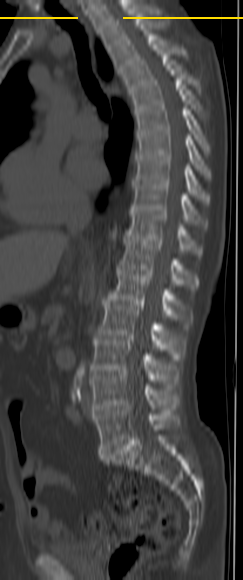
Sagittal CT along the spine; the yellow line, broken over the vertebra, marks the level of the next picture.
The slice is at T2.
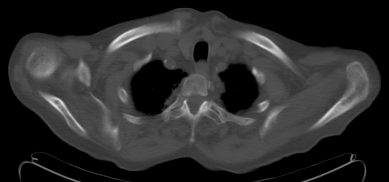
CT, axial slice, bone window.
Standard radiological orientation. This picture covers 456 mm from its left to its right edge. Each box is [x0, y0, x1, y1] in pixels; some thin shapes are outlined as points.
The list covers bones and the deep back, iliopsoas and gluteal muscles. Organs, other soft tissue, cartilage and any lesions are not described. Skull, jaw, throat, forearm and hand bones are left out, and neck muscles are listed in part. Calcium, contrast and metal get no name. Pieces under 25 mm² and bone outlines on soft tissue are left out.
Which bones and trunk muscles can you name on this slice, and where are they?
| Structure | Location |
|---|---|
| T2 vertebra | [181, 74, 207, 95] and [190, 111, 202, 126] |
| part of T3 | [166, 100, 191, 120] and [199, 101, 222, 124] |
| left 1st rib | [252, 69, 263, 83] |
| left 2nd rib | [257, 101, 268, 111] |
| left 3rd rib | outline 213,103 229,115 249,118 252,121 247,124 239,124 226,119 213,107 |
| right 1st rib | [134, 55, 150, 70] |
| right 2nd rib | [119, 89, 128, 103] |
| right 3rd rib | [163, 97, 179, 116] and [125, 115, 141, 123] |
| left clavicle | outline 249,33 270,40 284,53 290,66 268,50 240,35 |
| right clavicle | outline 177,22 177,31 160,30 144,34 108,53 109,45 129,30 140,27 171,27 |
| right humerus | [27, 48, 58, 80] |
| left scapula | outline 354,63 360,66 366,77 364,97 326,122 314,126 345,93 346,69 and [263, 117, 271, 128] |
| right scapula | outline 38,90 59,98 83,128 84,133 71,127 and [98, 102, 118, 141] and [63, 61, 89, 84] |
| left deep back muscles | [198, 119, 225, 138] |
| right deep back muscles | [161, 119, 189, 140] |